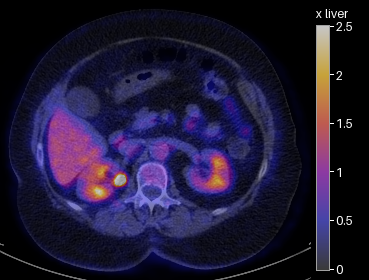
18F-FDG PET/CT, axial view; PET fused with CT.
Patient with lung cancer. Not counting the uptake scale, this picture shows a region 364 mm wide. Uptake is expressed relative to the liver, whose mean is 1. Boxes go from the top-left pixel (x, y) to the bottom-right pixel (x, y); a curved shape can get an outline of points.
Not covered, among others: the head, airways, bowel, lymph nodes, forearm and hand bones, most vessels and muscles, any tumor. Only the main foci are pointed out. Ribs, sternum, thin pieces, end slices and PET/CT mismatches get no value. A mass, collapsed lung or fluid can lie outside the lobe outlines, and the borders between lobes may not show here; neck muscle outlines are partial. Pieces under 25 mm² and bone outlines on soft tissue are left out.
The slice passes through the abdomen.
[{"structure": "gallbladder", "location": "(66, 86) to (99, 116)", "uptake": "mean uptake 0.3 times the liver's"}, {"structure": "left kidney", "location": "(182, 149) to (228, 193)", "uptake": "mean uptake 1.3 times the liver's"}, {"structure": "right kidney", "location": "(75, 158) to (111, 200)", "uptake": "mean uptake 1.4 times the liver's"}, {"structure": "liver", "location": "(48, 99) to (106, 184)", "uptake": "here 1.1 times the whole liver's mean"}, {"structure": "pancreas", "location": "(133, 107) to (154, 129)", "uptake": "mean uptake 0.5 times the liver's"}, {"structure": "stomach", "location": "(116, 68) to (170, 99)", "uptake": "mean uptake 0.2 times the liver's"}, {"structure": "aorta", "location": "(148, 141) to (168, 159)", "uptake": "mean uptake 0.8 times the liver's"}, {"structure": "inferior vena cava", "location": "(119, 139) to (138, 153)"}, {"structure": "left deep back muscles", "location": "(156, 205) to (205, 235)", "uptake": "mean uptake 0.3 times the liver's"}, {"structure": "right deep back muscles", "location": "(96, 207) to (146, 234)", "uptake": "mean uptake 0.3 times the liver's"}, {"structure": "left psoas", "location": "(172, 186) to (175, 192)"}, {"structure": "right psoas", "location": "(128, 180) to (133, 190)"}, {"structure": "vertebra", "location": "(125, 163) to (179, 210)", "uptake": "mean uptake 0.8 times the liver's"}, {"structure": "right ribs", "location": "(37, 145) to (42, 165) and (67, 201) to (80, 209)"}, {"structure": "left ribs", "location": "(258, 160) to (266, 179) and (212, 208) to (226, 214)"}]
Increased uptake in or close to the right kidney lies at (94, 188) to (103, 195); peak over 2.5 x liver, where the scale ends.
There is increased uptake at (114, 174) to (125, 185) (peak over 2.5 x liver, where the scale ends).